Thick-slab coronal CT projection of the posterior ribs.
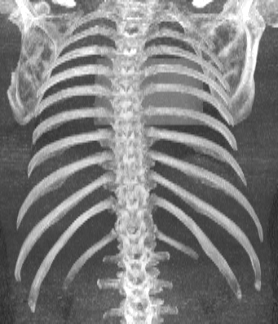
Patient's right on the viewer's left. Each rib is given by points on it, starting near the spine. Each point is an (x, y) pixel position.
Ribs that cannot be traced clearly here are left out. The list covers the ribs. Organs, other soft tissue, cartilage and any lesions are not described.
Right 1st rib: (110, 8)
Left 1st rib: (169, 9)
Right 2nd rib: (107, 17) (86, 18)
Left 2nd rib: (164, 19)
Right 3rd rib: (104, 30) (83, 33)
Left 3rd rib: (162, 31) (182, 37)
Right 4th rib: (101, 50) (80, 52) (58, 61)
Left 4th rib: (160, 49) (180, 52)
Right 5th rib: (99, 69) (79, 70) (57, 78)
Left 5th rib: (158, 67) (179, 68) (199, 75)
Right 6th rib: (98, 90) (77, 90) (56, 97)
Left 6th rib: (156, 87) (177, 87) (198, 93)
Right 7th rib: (98, 111) (77, 113) (57, 120)
Left 7th rib: (156, 110) (177, 111) (198, 117)
Right 8th rib: (99, 135) (79, 139) (58, 147)
Left 8th rib: (157, 134) (178, 137) (200, 144)
Right 9th rib: (101, 158) (80, 164) (60, 176)
Left 9th rib: (159, 156) (180, 165) (202, 175)
Right 10th rib: (102, 180) (82, 193) (62, 210)
Left 10th rib: (160, 179) (182, 193) (203, 207)
Right 11th rib: (103, 205) (83, 217) (64, 238)
Left 11th rib: (162, 202) (183, 217) (206, 244)
Right 12th rib: (106, 240) (86, 255) (67, 280)
Left 12th rib: (164, 237) (186, 249)